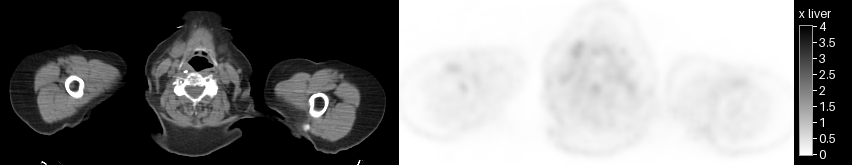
[18F]FDG PET/CT, axial slice; left: CT; right: PET, darker meaning more uptake.
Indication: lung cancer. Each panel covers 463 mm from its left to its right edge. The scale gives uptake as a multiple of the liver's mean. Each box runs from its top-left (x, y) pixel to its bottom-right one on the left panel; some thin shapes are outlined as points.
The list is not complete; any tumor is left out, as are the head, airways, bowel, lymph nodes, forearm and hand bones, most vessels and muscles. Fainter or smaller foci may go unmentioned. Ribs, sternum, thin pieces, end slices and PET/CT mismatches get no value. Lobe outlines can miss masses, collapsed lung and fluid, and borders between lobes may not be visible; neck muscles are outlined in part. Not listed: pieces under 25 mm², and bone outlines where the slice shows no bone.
The slice passes through the middle of the neck.
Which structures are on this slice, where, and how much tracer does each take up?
Left humerus (310, 93) to (328, 116): mean uptake 0.3 times the liver's. Right humerus, (65, 75) to (83, 97), mean uptake 0.4 times the liver's. Cervical vertebrae (parts of two levels) at outline (191, 73) (197, 73) (202, 77) (211, 75) (217, 88) (213, 95) (204, 94) (194, 105) (186, 95) (174, 91) (175, 87) (178, 90) (182, 88) (193, 99) (197, 99) (204, 92) (204, 84) (182, 86) (183, 79) and (174, 78) to (181, 85) and (176, 85) to (181, 89).